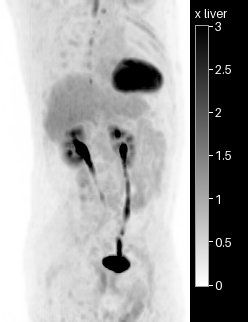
MIP of an FDG PET scan, right anterior oblique view, rotated 45°, from the shoulders to the upper thighs; darker means more uptake.
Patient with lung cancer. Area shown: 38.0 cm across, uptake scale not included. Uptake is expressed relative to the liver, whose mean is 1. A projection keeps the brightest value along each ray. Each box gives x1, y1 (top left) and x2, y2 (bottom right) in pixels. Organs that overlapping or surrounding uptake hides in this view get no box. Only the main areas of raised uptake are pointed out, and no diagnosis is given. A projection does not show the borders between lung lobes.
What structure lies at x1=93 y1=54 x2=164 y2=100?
Heart, peak above 3 times the liver's mean, the top of the scale.
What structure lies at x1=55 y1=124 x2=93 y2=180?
Right kidney, peak above 3 times the liver's mean, the top of the scale.
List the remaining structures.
Liver: x1=43 y1=72 x2=150 y2=150; projected value about 1.1 x the liver's mean
Urinary bladder: x1=100 y1=254 x2=132 y2=275; peak above 3 times the liver's mean, the top of the scale
Left kidney: x1=102 y1=121 x2=141 y2=172; peak above 3 times the liver's mean, the top of the scale
A focus of increased uptake lies in the lower neck or upper chest, right of the midline, at x1=92 y1=0 x2=99 y2=12; peak uptake 1.7 times the liver's mean.
Further increased uptake at x1=123 y1=196 x2=131 y2=217 and x1=115 y1=239 x2=122 y2=256 (brightest of these: peak above 3 times the liver's mean, the top of the scale) lies outside the named organs, though on this projection it may overlap them.